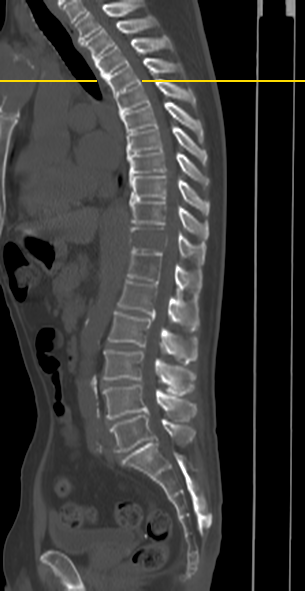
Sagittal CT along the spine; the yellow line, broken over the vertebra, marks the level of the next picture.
Level: T4.
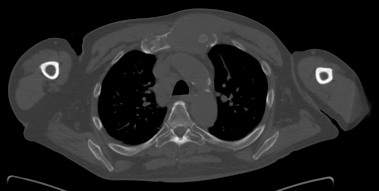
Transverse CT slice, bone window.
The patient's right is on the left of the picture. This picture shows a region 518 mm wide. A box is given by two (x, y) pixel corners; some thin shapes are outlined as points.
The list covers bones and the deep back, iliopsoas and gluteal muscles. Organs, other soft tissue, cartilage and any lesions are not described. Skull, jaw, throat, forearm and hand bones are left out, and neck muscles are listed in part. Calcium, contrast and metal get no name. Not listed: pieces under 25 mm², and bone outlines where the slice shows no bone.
T4: (167, 103)-(190, 125). Part of T5: (156, 126)-(203, 146). Left rib 2 at (232, 41)-(244, 50). Left rib 3: (261, 61)-(269, 74). Left rib 4: (267, 89)-(273, 107). Left rib 5 at outline (192, 124) (219, 140) (229, 143) (242, 140) (261, 125) (264, 125) (264, 128) (254, 141) (234, 150) (225, 146) (228, 143) (213, 143) (206, 140) (192, 129). Right rib 1: (141, 42)-(149, 52). Right rib 2: (111, 51)-(122, 63). Right rib 3 at (94, 84)-(100, 97). Right rib 4: (93, 117)-(101, 130). Right rib 5: outline (165, 123) (167, 125) (165, 134) (151, 145) (131, 155) (116, 152) (108, 145) (111, 143) (124, 147) (140, 146) (152, 138). Sternum at (156, 32)-(170, 49). Left humerus at (315, 66)-(332, 84). The right humerus is at (39, 61)-(59, 79). The left scapula is at outline (276, 132) (278, 134) (274, 143) (257, 158) (254, 158) (253, 156) (266, 139). Right scapula: outline (89, 140) (99, 146) (103, 156) (112, 166) (112, 170) (109, 170) (104, 163) (93, 154) (88, 146). Left paraspinal muscles: (181, 143)-(207, 157). The right paraspinal muscles are at (151, 143)-(176, 158).